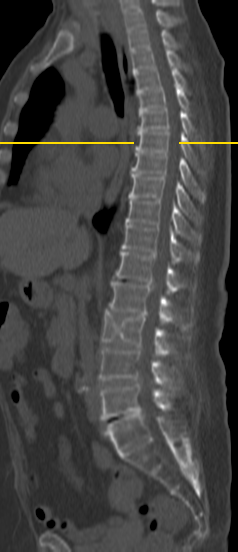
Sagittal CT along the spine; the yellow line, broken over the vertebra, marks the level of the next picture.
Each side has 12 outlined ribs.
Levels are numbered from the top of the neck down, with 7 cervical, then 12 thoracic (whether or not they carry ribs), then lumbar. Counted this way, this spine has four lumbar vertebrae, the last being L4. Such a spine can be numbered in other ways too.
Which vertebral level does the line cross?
The line runs through the body of T7.
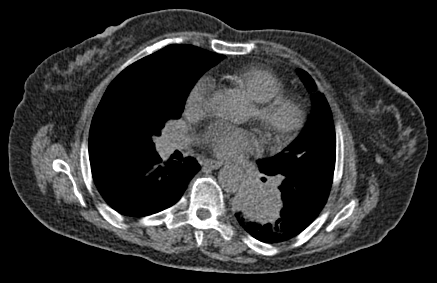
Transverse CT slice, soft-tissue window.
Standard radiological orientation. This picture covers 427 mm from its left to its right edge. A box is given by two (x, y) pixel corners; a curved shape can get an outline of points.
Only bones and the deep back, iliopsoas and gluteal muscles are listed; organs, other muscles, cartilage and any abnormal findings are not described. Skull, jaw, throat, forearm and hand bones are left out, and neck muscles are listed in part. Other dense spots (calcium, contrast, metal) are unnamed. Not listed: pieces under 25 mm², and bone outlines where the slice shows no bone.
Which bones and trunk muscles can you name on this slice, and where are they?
The part of T6 is at (195, 230)-(202, 243). The T7 vertebra is at (166, 178)-(231, 238). Left 5th rib at (332, 127)-(342, 185). Left 6th rib at (292, 215)-(325, 246). Left 7th rib: (243, 236)-(276, 254). Right 4th rib at (120, 47)-(150, 69). Right 5th rib: (81, 144)-(91, 192). Right 6th rib at (100, 207)-(125, 228). Right 7th rib at outline (183, 199) (186, 200) (185, 206) (176, 208) (165, 221) (156, 225) (144, 223) (143, 219) (146, 216) (178, 206). Sternum: (211, 40)-(248, 54). Left scapula: (327, 201)-(354, 229). The right scapula is at (53, 159)-(83, 203). Left deep back muscles at (204, 232)-(240, 254). The right deep back muscles are at (152, 226)-(193, 245).